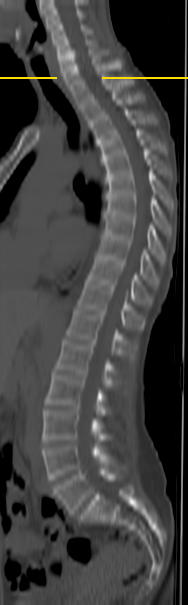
Sagittal CT along the spine; the yellow line, broken over the vertebra, marks the level of the next picture.
Level: C7.
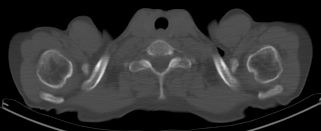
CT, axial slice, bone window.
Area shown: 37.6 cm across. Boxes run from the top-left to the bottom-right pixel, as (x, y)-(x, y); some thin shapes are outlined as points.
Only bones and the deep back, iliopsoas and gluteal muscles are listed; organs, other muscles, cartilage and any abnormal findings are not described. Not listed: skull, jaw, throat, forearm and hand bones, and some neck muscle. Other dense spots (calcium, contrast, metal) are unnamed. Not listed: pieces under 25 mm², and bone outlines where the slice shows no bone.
C7 vertebra at (139, 40)-(183, 56) and (152, 64)-(172, 77). Part of T1 at (129, 60)-(152, 71) and (170, 58)-(190, 68) and (159, 77)-(164, 98). Left 1st rib: (190, 58)-(195, 63). Right 1st rib: (119, 58)-(134, 67). The left clavicle is at (216, 59)-(240, 89). Right clavicle at (81, 59)-(106, 91). Left humerus: (247, 45)-(282, 83). Right humerus: (37, 49)-(72, 88). The left scapula is at (259, 84)-(281, 97) and (229, 61)-(236, 73). Right scapula: (41, 91)-(62, 102) and (84, 66)-(89, 75). Left deep back muscles at (166, 73)-(187, 95). The right deep back muscles are at (133, 73)-(154, 93).